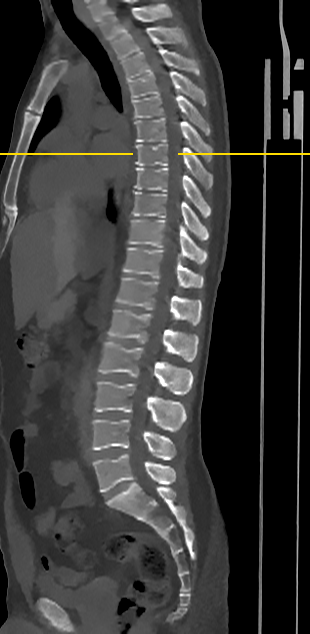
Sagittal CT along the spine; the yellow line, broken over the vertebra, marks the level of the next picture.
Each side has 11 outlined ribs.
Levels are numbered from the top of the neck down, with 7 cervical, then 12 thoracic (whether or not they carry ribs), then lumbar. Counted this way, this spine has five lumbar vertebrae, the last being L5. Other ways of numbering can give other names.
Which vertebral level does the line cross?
The slice is at T7.
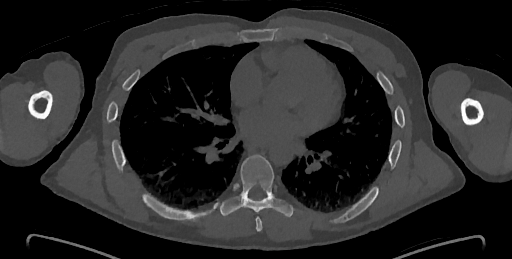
CT, axial slice, bone window.
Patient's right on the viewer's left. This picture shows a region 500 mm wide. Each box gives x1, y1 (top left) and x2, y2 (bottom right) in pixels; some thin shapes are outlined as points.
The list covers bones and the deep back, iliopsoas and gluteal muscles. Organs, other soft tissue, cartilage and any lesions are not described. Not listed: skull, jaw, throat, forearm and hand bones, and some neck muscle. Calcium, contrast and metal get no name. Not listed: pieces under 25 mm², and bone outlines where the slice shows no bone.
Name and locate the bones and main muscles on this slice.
| Structure | Location |
|---|---|
| part of T6 | x1=256 y1=218 x2=261 y2=231 |
| T7 vertebra | x1=241 y1=155 x2=274 y2=194 and x1=219 y1=196 x2=292 y2=215 |
| left 3rd rib | x1=335 y1=39 x2=353 y2=51 and x1=321 y1=35 x2=327 y2=43 |
| left 4th rib | x1=377 y1=73 x2=393 y2=94 |
| left 5th rib | x1=395 y1=107 x2=404 y2=127 |
| left 6th rib | x1=388 y1=141 x2=400 y2=171 |
| left 7th rib | outline 372,189 377,189 376,197 364,211 345,221 336,223 329,221 342,216 |
| right 3rd rib | x1=163 y1=47 x2=177 y2=58 and x1=188 y1=39 x2=194 y2=47 |
| right 4th rib | x1=123 y1=70 x2=139 y2=91 |
| right 5th rib | x1=107 y1=102 x2=117 y2=123 |
| right 6th rib | x1=112 y1=141 x2=125 y2=172 |
| right 7th rib | outline 146,196 175,210 203,212 215,202 220,205 210,214 177,220 164,217 152,209 144,200 |
| sternum | x1=241 y1=28 x2=278 y2=42 |
| left humerus | x1=461 y1=98 x2=484 y2=125 |
| right humerus | x1=27 y1=91 x2=52 y2=119 |
| left deep back muscles | x1=263 y1=212 x2=307 y2=235 |
| right deep back muscles | x1=208 y1=210 x2=253 y2=234 |